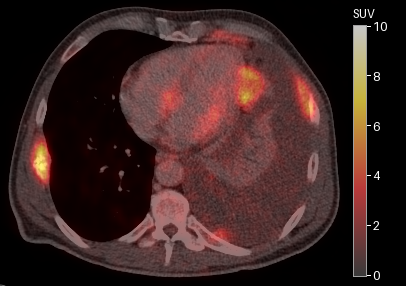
PET/CT with FDG, axial view; fused image.
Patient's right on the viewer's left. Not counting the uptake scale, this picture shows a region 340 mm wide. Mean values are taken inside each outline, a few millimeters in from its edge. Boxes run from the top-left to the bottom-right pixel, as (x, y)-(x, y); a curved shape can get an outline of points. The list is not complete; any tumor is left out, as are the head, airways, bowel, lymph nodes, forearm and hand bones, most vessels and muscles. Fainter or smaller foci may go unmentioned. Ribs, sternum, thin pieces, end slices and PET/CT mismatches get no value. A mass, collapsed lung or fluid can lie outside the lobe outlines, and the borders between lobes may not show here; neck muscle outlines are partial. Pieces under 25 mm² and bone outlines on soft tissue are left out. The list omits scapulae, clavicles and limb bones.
The slice passes through the chest.
Outlined structures:
- Right lower lobe: (46, 121)-(154, 240); SUVmean 0.5
- Right middle lobe: (43, 30)-(170, 135); SUVmean 0.3
- Myocardium: outline (219, 44) (231, 45) (241, 52) (245, 64) (244, 80) (230, 120) (218, 132) (203, 135) (222, 112) (231, 91) (237, 69) (234, 56) (230, 52) (215, 52) (202, 64) (191, 88) (174, 101) (171, 109) (168, 99) (189, 65) (212, 45); SUVmean 2.0
- Left atrium: (160, 113)-(202, 146); SUVmean 1.3
- Right atrium: (115, 73)-(165, 138); SUVmean 1.0
- Left ventricle: (172, 52)-(236, 131); SUVmean 1.7
- Right ventricle: (142, 44)-(211, 101); SUVmean 1.2
- Aorta: (155, 159)-(184, 184); SUVmean 1.4
- Left deep back muscles: (172, 246)-(219, 266); SUVmean 0.7
- Right deep back muscles: (120, 244)-(164, 265); SUVmean 0.8
- Sternum: (162, 30)-(194, 41)
- Vertebrae (parts of two levels): (152, 192)-(203, 249) and (164, 244)-(171, 260)
- Right ribs: (62, 45)-(76, 61) and (37, 101)-(45, 124) and (34, 155)-(45, 178) and outline (148, 215) (152, 219) (151, 227) (135, 240) (120, 242) (119, 240) (123, 236) (131, 232) and (57, 218)-(87, 246)
- Left ribs: (309, 99)-(318, 124) and (308, 153)-(318, 181) and (279, 207)-(302, 238) and outline (190, 216) (217, 238) (247, 252) (231, 254) (206, 245) (188, 226)
A focus of increased uptake lies in the chest, right of the midline, next to the right lower lobe, at (31, 139)-(50, 183); peak SUV 7.4 in this picture. Focal uptake in the chest, left of the midline, next to a left rib, at (294, 77)-(314, 118): peak SUV 5.5 in this picture. A focus of increased uptake lies in the chest, left of the midline, at (247, 70)-(264, 109); peak SUV 5.3 in this picture. A focus of increased uptake lies in the chest, left of the midline, next to a left rib, at (214, 229)-(229, 238); peak SUV 3.9 in this picture.